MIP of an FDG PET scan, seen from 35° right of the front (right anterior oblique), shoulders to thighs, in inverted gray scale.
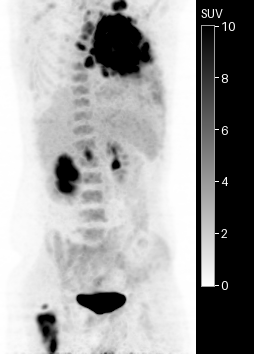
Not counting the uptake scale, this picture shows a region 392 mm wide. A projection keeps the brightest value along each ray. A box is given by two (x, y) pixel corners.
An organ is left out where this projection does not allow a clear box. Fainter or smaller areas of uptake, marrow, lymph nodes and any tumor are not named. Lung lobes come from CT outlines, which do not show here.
| Structure | Location | Uptake |
|---|---|---|
| spleen | (98, 100)-(160, 162) | projected value about SUV 2.8 |
| left kidney | (94, 128)-(135, 191) | peak above SUV 10, the top of the scale |
| right kidney | (43, 145)-(85, 206) | peak above SUV 10, the top of the scale |
| urinary bladder | (73, 290)-(128, 317) | peak above SUV 10, the top of the scale |
An area of increased uptake lies in the chest, covering (73, 0)-(163, 102); peak above SUV 10, the top of the scale. Increased uptake over the right femur covers (34, 311)-(59, 353) (peak above SUV 10, the top of the scale). A focus of increased uptake lies over the inferior vena cava, at (81, 145)-(94, 161); peak SUV 9.9 in this picture. There is a focus of increased uptake over the right femur (peak SUV 6.2 in this picture), at (41, 304)-(48, 309).